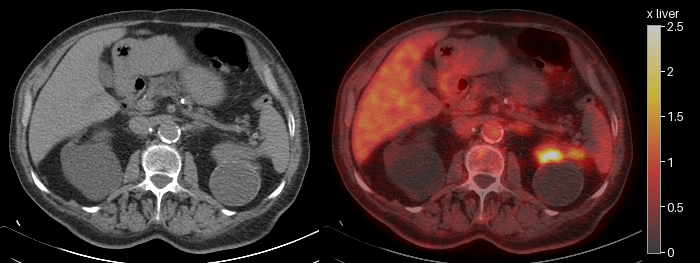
[18F]FDG PET/CT, axial view; CT on the left, PET fused with CT on the right.
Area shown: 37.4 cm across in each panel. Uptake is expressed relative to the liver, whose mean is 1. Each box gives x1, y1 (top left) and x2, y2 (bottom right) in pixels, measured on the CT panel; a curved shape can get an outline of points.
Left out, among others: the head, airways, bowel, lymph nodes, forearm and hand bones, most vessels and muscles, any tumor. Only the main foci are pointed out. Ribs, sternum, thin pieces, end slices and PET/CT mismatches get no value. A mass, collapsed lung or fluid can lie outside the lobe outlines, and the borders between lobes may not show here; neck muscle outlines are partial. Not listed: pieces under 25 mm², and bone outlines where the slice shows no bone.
Abdomen.
| Structure | Location | Uptake |
|---|---|---|
| left adrenal gland | x1=189 y1=121 x2=206 y2=129 | - |
| gallbladder | x1=99 y1=62 x2=112 y2=82 | - |
| left kidney | x1=212 y1=143 x2=257 y2=188 | mean uptake 1.0 times the liver's |
| right kidney | x1=62 y1=143 x2=112 y2=170 | - |
| liver | x1=29 y1=28 x2=125 y2=165 and x1=143 y1=34 x2=177 y2=49 and x1=137 y1=29 x2=148 y2=33 | here 1.0 times the whole liver's mean |
| pancreas | x1=146 y1=75 x2=184 y2=97 and x1=198 y1=108 x2=203 y2=114 | mean uptake 0.5 times the liver's |
| spleen | x1=257 y1=107 x2=289 y2=171 | mean uptake 0.6 times the liver's |
| stomach | x1=112 y1=39 x2=226 y2=106 | mean uptake 0.5 times the liver's |
| aorta | x1=158 y1=121 x2=180 y2=141 | mean uptake 1.0 times the liver's |
| inferior vena cava | x1=128 y1=116 x2=149 y2=133 | mean uptake 0.7 times the liver's |
| portal and splenic vein | outline 189,111 194,114 211,117 221,124 236,125 240,128 241,126 245,129 218,128 202,119 192,118 187,113 and x1=136 y1=99 x2=153 y2=109 and x1=162 y1=91 x2=175 y2=96 | - |
| left deep back muscles | x1=163 y1=198 x2=222 y2=234 | mean uptake 0.3 times the liver's |
| right deep back muscles | x1=96 y1=196 x2=153 y2=230 | mean uptake 0.3 times the liver's |
| left psoas | x1=184 y1=155 x2=196 y2=185 | mean uptake 0.4 times the liver's |
| right psoas | x1=125 y1=154 x2=138 y2=180 | mean uptake 0.4 times the liver's |
| vertebra | x1=138 y1=146 x2=183 y2=212 | mean uptake 0.7 times the liver's |
| right ribs | x1=31 y1=172 x2=46 y2=191 and x1=82 y1=207 x2=98 y2=211 | - |
| left ribs | x1=289 y1=113 x2=294 y2=134 and x1=269 y1=182 x2=284 y2=197 and x1=222 y1=210 x2=234 y2=215 | - |
On PET there is increased uptake at x1=218 y1=151 x2=236 y2=161, in or next to the left kidney (peak above 2.5 times the liver's mean, the top of the scale).